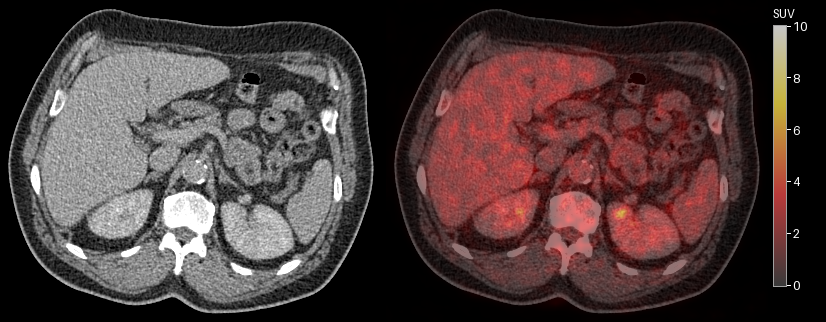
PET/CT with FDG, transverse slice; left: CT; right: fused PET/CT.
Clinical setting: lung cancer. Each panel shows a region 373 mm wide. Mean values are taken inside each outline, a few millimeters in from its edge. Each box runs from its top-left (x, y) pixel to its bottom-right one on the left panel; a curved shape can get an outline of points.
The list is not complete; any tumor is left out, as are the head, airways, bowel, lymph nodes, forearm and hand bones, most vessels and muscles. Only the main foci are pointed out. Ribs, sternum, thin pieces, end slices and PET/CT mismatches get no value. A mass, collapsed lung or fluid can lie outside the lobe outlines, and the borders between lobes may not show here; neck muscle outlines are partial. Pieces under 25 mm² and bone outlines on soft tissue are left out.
The slice passes through the abdomen.
On this slice:
Left adrenal gland: (219, 166) to (237, 187)
Right adrenal gland: (144, 171) to (161, 182)
Left kidney: (221, 202) to (292, 259); SUVmean 2.7
Right kidney: (90, 190) to (152, 238); SUVmean 2.7
Liver: (41, 49) to (229, 226); SUVmean 2.4
Pancreas: (191, 111) to (221, 130); SUVmean 1.6
Spleen: (285, 159) to (332, 242); SUVmean 2.1
Stomach: (176, 100) to (214, 115); SUVmean 1.7
Aorta: (182, 159) to (207, 182); SUVmean 2.3
Inferior vena cava: (150, 145) to (178, 170); SUVmean 1.7
Portal and splenic vein: (148, 126) to (201, 142) and (207, 126) to (226, 149); SUVmean 2.0
Left deep back muscles: (185, 255) to (247, 298); SUVmean 0.9
Right deep back muscles: (101, 247) to (173, 287); SUVmean 1.0
Vertebrae (parts of two levels): (165, 191) to (214, 232) and (161, 234) to (174, 249) and (191, 237) to (206, 256) and outline (170, 240) (174, 240) (181, 247) (192, 242) (197, 248) (197, 252) (191, 250) (184, 254) (180, 269) (177, 272) (176, 253) (170, 247) (165, 246); SUVmean 2.3
Right ribs: (50, 91) to (63, 115) and (31, 168) to (40, 193) and (67, 245) to (86, 258) and (122, 247) to (140, 255)
Left ribs: (322, 113) to (337, 133) and (335, 177) to (341, 201) and (278, 260) to (298, 273) and (231, 263) to (250, 273)
Increased uptake in or close to the left kidney lies at (229, 208) to (241, 218); peak SUV 6.4 in this picture. On PET there is increased uptake at (129, 208) to (137, 217), in or next to the right kidney (peak SUV 5.2 in this picture).